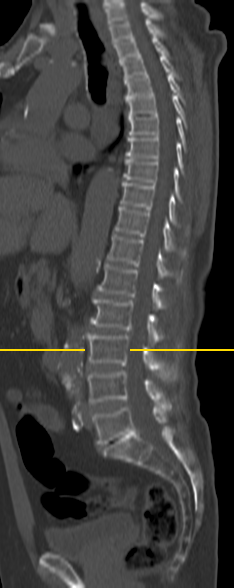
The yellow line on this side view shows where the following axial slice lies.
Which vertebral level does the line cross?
Level: L3.
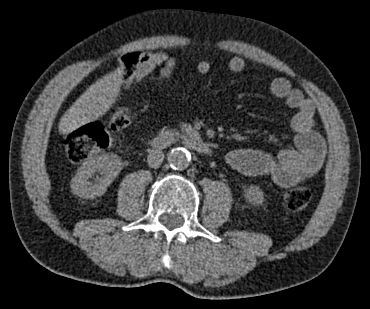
CT, axial slice, soft-tissue window.
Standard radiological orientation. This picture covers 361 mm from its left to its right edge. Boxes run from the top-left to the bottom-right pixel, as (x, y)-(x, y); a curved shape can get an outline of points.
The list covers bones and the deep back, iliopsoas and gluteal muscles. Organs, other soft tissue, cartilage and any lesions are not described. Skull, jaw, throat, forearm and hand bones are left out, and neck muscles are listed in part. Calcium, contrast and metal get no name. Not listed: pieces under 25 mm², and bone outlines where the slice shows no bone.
Labeled structures:
Part of L2: (178, 233)-(185, 240)
L3 vertebra: outline (172, 175) (193, 184) (197, 195) (197, 222) (219, 238) (217, 242) (200, 234) (186, 236) (183, 231) (175, 232) (168, 242) (162, 229) (123, 229) (148, 212) (155, 183)
Left deep back muscles: (174, 240)-(250, 282)
Right deep back muscles: (87, 232)-(162, 274)
Left psoas: (203, 180)-(230, 226)
Right psoas: (117, 172)-(148, 217)